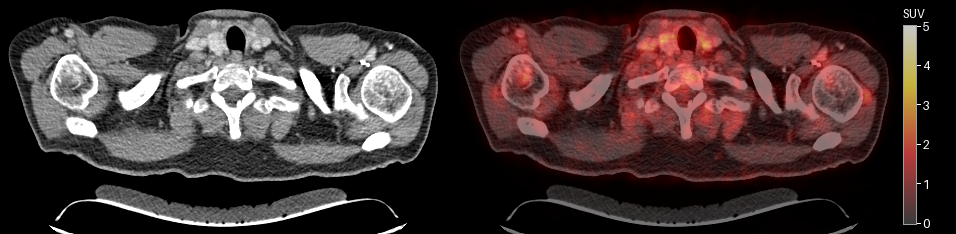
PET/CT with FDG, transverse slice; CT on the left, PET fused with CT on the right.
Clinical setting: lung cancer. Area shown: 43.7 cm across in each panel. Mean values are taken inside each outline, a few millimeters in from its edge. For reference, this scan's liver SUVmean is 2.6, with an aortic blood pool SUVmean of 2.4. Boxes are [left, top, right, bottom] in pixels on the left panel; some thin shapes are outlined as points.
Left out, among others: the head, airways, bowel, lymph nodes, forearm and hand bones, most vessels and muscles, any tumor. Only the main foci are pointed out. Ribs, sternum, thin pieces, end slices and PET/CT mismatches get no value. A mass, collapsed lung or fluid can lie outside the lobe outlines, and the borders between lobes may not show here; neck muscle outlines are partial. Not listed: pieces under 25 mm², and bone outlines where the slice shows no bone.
Level of the thoracic inlet.
Structures:
Left thyroid lobe: [249, 32, 256, 45]
Right thyroid lobe: [208, 33, 223, 55]; SUVmean 2.0, below the liver
Left deep back muscles: [242, 109, 268, 136]; SUVmean 1.2
Right deep back muscles: [199, 107, 225, 131]; SUVmean 0.8
Left clavicle: outline 301,68 307,70 319,85 330,112 323,111 311,98
Right clavicle: [117, 73, 161, 109]; SUVmean 0.7
Left humerus: [361, 66, 411, 121]; SUVmean 0.6
Right humerus: [51, 54, 98, 111]; SUVmean 1.0
Left scapula: [333, 77, 372, 120] and [363, 132, 390, 150]; SUVmean 0.7
Right scapula: [66, 116, 95, 136]; SUVmean 0.7
Vertebrae (parts of two levels): [214, 70, 251, 91] and outline 212,94 219,95 229,107 236,106 243,98 254,97 239,112 239,136 231,136 228,115 212,100 and [245, 94, 253, 97] and [194, 98, 207, 111] and [254, 98, 270, 113]; SUVmean 1.6
Right ribs: [177, 68, 215, 87] and [186, 100, 195, 106]
Left ribs: outline 252,67 264,75 291,81 294,86 293,88 288,88 273,80 268,82 253,79 and [268, 97, 298, 109]